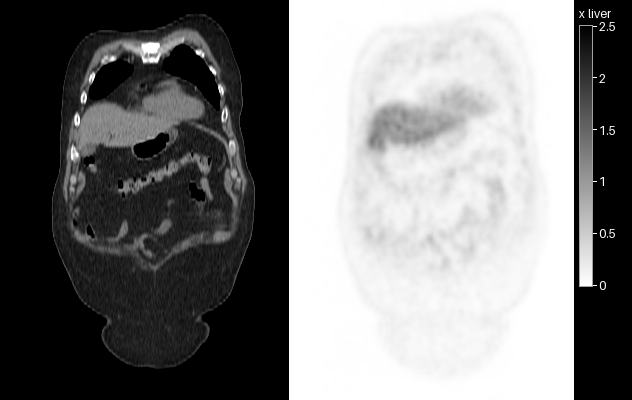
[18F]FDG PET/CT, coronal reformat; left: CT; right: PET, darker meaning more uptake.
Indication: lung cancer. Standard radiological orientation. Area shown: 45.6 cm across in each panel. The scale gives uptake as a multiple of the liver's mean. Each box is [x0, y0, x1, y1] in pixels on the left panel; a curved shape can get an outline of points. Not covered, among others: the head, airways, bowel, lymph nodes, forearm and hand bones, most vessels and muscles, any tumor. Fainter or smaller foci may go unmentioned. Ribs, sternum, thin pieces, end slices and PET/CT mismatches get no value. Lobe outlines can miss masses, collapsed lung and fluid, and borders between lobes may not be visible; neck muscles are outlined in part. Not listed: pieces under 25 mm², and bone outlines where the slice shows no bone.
The plane lies in the front part of the trunk.
[{"structure": "gallbladder", "location": "[81, 144, 94, 155]"}, {"structure": "liver", "location": "[78, 103, 174, 149]", "uptake": "mean uptake on this slice 1.0 times the whole liver's mean"}, {"structure": "right lower lobe", "location": "[102, 94, 105, 96]"}, {"structure": "right middle lobe", "location": "[89, 78, 118, 96]"}, {"structure": "left upper lobe", "location": "[165, 47, 219, 108]", "uptake": "mean uptake 0.1 times the liver's"}, {"structure": "right upper lobe", "location": "[95, 62, 131, 80]"}, {"structure": "stomach", "location": "[131, 128, 177, 158]", "uptake": "mean uptake 0.3 times the liver's"}, {"structure": "myocardium", "location": "[196, 103, 200, 108]"}, {"structure": "right ventricle", "location": "[143, 81, 199, 121]", "uptake": "mean uptake 0.6 times the liver's"}, {"structure": "sternum", "location": "[140, 44, 160, 61]"}, {"structure": "right ribs", "location": "[103, 56, 111, 61] and [89, 75, 94, 83] and [81, 94, 85, 102] and [75, 112, 78, 127] and [71, 147, 77, 158]"}, {"structure": "left ribs", "location": "[196, 50, 203, 55] and [210, 66, 215, 74] and [218, 84, 222, 96] and [221, 109, 227, 121]"}]